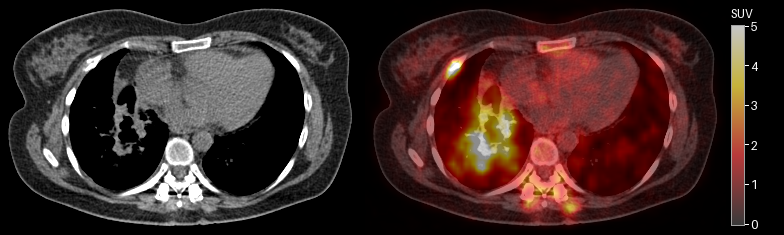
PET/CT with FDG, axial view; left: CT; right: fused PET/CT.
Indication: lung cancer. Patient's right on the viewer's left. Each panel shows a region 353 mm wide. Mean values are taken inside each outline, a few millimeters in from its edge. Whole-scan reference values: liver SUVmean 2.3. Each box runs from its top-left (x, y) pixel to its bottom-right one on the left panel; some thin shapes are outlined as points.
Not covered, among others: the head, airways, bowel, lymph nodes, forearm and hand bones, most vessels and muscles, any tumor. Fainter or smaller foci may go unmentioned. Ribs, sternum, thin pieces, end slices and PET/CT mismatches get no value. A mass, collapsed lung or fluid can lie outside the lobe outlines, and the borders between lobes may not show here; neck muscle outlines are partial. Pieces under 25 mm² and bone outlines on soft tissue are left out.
Chest.
[{"structure": "left lower lobe", "location": "(202, 104) to (303, 194)", "uptake": "SUVmean about 1.0, below the liver"}, {"structure": "right lower lobe", "location": "(70, 109) to (167, 190)", "uptake": "SUVmean about 1.4, below the liver"}, {"structure": "right middle lobe", "location": "(70, 49) to (135, 119)", "uptake": "SUVmean about 1.0, below the liver"}, {"structure": "left upper lobe", "location": "(262, 44) to (303, 113)", "uptake": "SUVmean about 1.0, below the liver"}, {"structure": "myocardium", "location": "outline (252, 54) (263, 55) (271, 63) (272, 83) (268, 96) (247, 122) (224, 126) (219, 118) (237, 117) (255, 102) (264, 83) (264, 67) (257, 60) (248, 60) (218, 82) (202, 82) (202, 78) (225, 64)", "uptake": "SUVmean about 1.1, below the liver"}, {"structure": "left atrium", "location": "(167, 101) to (218, 126)", "uptake": "SUVmean about 1.1, below the liver"}, {"structure": "right atrium", "location": "(138, 63) to (177, 106)", "uptake": "SUVmean about 1.2, below the liver"}, {"structure": "left ventricle", "location": "(196, 61) to (264, 117)", "uptake": "SUVmean about 0.9, well below the liver"}, {"structure": "right ventricle", "location": "(182, 50) to (237, 79)", "uptake": "SUVmean about 1.4, below the liver"}, {"structure": "aorta", "location": "(192, 130) to (212, 151) and (184, 84) to (194, 97)", "uptake": "SUVmean about 1.3, below the liver"}, {"structure": "left deep back muscles", "location": "(188, 195) to (218, 210)"}, {"structure": "right deep back muscles", "location": "(141, 192) to (174, 210)"}, {"structure": "right scapula", "location": "(43, 149) to (57, 166)"}, {"structure": "sternum", "location": "(173, 38) to (209, 52)"}, {"structure": "vertebrae (parts of two levels)", "location": "(167, 146) to (192, 165) and (165, 172) to (174, 179) and (185, 174) to (194, 179) and (165, 180) to (194, 191)"}, {"structure": "right ribs", "location": "(85, 57) to (100, 71) and (65, 89) to (75, 105) and (62, 117) to (67, 134) and (67, 149) to (83, 177) and (124, 166) to (165, 194)"}, {"structure": "left ribs", "location": "(284, 52) to (298, 71) and (304, 92) to (311, 111) and (299, 127) to (306, 146) and (267, 161) to (292, 190) and (195, 169) to (214, 190)"}]
Focal uptake at the edge of a right rib, at (81, 62) to (95, 78): peak over SUV 5, where the scale ends. An area of increased uptake lies in the right lung field, in or next to the right lower lobe, covering (97, 109) to (149, 172); peak over SUV 5, where the scale ends.